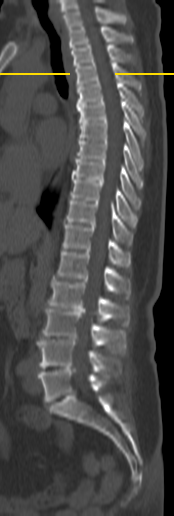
Sagittal CT along the spine; the yellow line, broken over the vertebra, marks the level of the next picture.
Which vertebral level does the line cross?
The line crosses the T4 vertebral body.
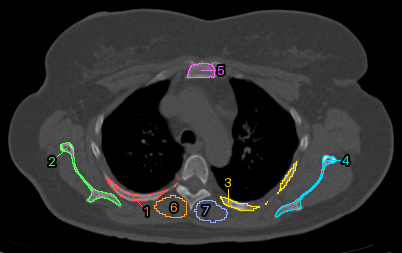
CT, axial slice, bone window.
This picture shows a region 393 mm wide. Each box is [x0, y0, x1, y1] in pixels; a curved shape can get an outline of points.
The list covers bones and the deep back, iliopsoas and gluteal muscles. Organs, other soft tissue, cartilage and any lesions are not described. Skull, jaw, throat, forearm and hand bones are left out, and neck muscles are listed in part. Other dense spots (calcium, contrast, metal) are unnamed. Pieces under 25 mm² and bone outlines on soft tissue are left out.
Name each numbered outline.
1: right 5th rib
2: right scapula
3: left 5th rib
4: left scapula
5: sternum
6: right deep back muscles
7: left deep back muscles
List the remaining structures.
T4 vertebra: [182, 155, 207, 183] and [177, 186, 210, 208]
Left 3rd rib: [290, 109, 299, 123]
Left 4th rib: [300, 135, 307, 151]
Right 2nd rib: [148, 77, 158, 83]
Right 3rd rib: [96, 115, 102, 133]
Right 4th rib: [91, 143, 99, 159]